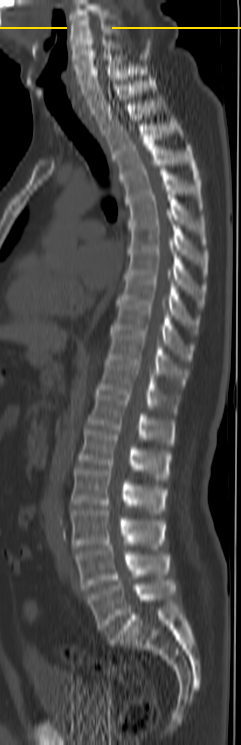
Sagittal CT along the spine; the yellow line, broken over the vertebra, marks the level of the next picture.
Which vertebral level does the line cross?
The slice is at C3.
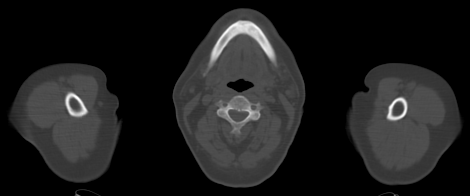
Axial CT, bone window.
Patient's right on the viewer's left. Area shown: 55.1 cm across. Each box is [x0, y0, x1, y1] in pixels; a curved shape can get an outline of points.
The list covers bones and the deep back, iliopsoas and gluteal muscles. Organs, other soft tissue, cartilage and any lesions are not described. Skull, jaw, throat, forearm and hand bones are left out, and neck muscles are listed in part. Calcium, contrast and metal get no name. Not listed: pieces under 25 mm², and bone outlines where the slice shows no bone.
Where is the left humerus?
At [386, 98, 407, 121].
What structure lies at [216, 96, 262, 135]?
C3.
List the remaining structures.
Right humerus: [65, 92, 87, 117]